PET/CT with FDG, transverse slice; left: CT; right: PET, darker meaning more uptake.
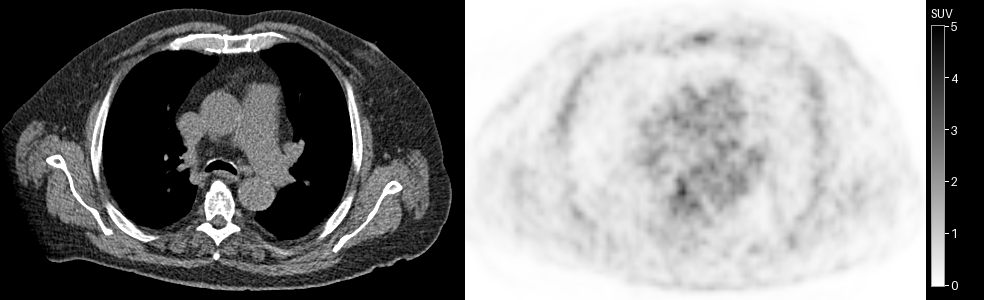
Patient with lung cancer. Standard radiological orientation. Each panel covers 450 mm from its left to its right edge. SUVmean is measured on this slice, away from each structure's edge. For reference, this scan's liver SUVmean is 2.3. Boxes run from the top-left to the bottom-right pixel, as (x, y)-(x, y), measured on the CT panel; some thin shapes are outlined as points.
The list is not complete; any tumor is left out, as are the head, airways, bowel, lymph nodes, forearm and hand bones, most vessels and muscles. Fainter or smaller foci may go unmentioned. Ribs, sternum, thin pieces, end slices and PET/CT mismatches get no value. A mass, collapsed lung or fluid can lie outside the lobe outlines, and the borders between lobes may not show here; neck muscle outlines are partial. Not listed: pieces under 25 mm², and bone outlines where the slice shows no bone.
The slice passes through the chest.
Left lower lobe (255, 196)-(327, 239): SUVmean about 0.5, well below the liver. Right lower lobe (115, 193)-(193, 228): SUVmean about 0.6, well below the liver. The left upper lobe is at (261, 46)-(351, 212), SUVmean about 0.6, well below the liver. Right upper lobe, (103, 52)-(214, 202), SUVmean about 0.5, well below the liver. The aorta is at (203, 92)-(237, 134) and (238, 178)-(276, 211), SUVmean about 1.8, below the liver. Pulmonary artery, (234, 86)-(287, 183), SUVmean about 1.7, below the liver. Left deep back muscles, (223, 235)-(262, 260), SUVmean about 0.8. The right deep back muscles are at (172, 233)-(211, 255), SUVmean about 0.8. Left scapula at outline (391, 181) (398, 182) (400, 190) (387, 194) (367, 223) (334, 250) (343, 236) (355, 231) (366, 220) (384, 188). The right scapula is at outline (52, 155) (59, 155) (63, 159) (76, 193) (87, 206) (98, 213) (102, 223) (110, 230) (109, 233) (104, 232) (93, 214) (73, 194) (65, 172) (47, 162) (47, 158). Sternum: (223, 34)-(252, 52). Vertebrae (parts of two levels) (197, 185)-(239, 243) and (214, 252)-(217, 259): SUVmean about 2.3. Right ribs: outline (109, 92) (100, 139) (97, 180) (92, 166) (92, 141) (101, 107) and outline (109, 206) (117, 210) (135, 229) (144, 235) (154, 236) (154, 239) (141, 240) (121, 229) (112, 219) (107, 209). Left ribs at (348, 87)-(360, 171) and outline (349, 198) (350, 205) (344, 217) (330, 232) (320, 237) (326, 223) (340, 208) (341, 204) (348, 201).